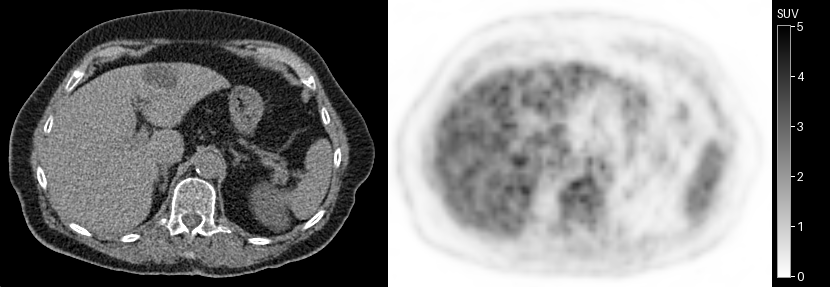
PET/CT with FDG, axial view; CT on the left, PET in inverted gray scale on the right.
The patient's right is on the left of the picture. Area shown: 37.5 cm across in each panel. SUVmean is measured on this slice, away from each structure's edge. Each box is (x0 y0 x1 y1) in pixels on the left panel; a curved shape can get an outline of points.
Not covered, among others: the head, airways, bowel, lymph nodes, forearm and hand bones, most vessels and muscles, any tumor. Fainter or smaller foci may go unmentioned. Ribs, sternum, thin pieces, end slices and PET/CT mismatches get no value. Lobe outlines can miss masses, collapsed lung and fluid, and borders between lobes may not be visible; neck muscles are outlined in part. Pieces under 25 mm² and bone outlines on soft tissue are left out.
Abdominal level.
Left adrenal gland: (230 148 248 165). Right adrenal gland: (155 165 169 191). Left kidney: (252 183 278 224). Liver (44 62 229 231): SUVmean about 2.5. The pancreas is at (269 152 288 182), SUVmean about 0.9, well below the liver. Spleen (284 139 331 219): SUVmean about 2.1, below the liver. The stomach is at (229 85 263 133), SUVmean about 1.8, below the liver. Aorta (193 151 225 178): SUVmean about 2.0, below the liver. Inferior vena cava (153 145 183 165): SUVmean about 2.2, similar to the liver. The portal and splenic vein is at (261 152 274 165) and (135 129 148 139). The left deep back muscles are at (196 234 260 264), SUVmean about 0.9. Right deep back muscles (116 231 185 261): SUVmean about 0.8. The vertebra is at (167 179 229 235), SUVmean about 2.7. Right ribs at (67 72 81 88) and (44 115 52 131) and (38 166 44 187) and (70 223 89 235) and (121 234 138 241). The left ribs are at (304 77 314 87) and (321 108 328 122) and (335 148 340 165) and (306 211 325 227) and (250 238 271 244).